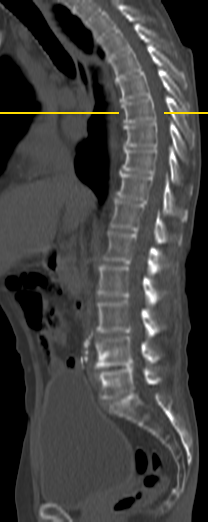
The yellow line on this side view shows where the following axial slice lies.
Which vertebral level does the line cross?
Level: T8.
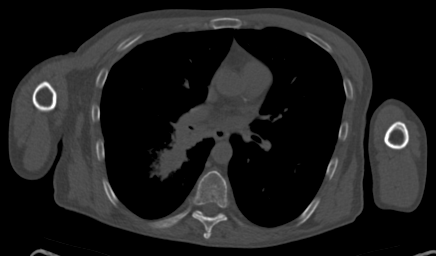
Axial CT, bone window.
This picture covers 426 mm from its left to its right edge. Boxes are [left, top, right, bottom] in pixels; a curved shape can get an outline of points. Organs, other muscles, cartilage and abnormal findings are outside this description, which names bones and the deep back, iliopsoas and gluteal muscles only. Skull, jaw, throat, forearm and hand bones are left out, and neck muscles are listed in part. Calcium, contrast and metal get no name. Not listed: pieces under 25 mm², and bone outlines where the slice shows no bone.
Part of T7 at [203, 231, 210, 238]. The T8 vertebra is at [194, 171, 227, 207] and [193, 212, 225, 230]. The left 4th rib is at [306, 32, 332, 51]. Left 5th rib at [343, 79, 352, 99]. Left 6th rib: [339, 122, 347, 141]. Left 7th rib: [327, 159, 336, 179]. The left 8th rib is at [297, 199, 318, 225]. Right 4th rib: [117, 35, 141, 50]. Right 5th rib at [96, 69, 107, 87]. The right 6th rib is at [93, 105, 99, 121]. Right 7th rib: [96, 140, 104, 161]. The right 8th rib is at [103, 180, 118, 205]. The right 9th rib is at [155, 199, 192, 227]. Sternum: [211, 18, 240, 28]. Left humerus at [384, 121, 409, 149]. The right humerus is at [32, 81, 56, 111]. Left deep back muscles at [214, 223, 247, 241]. The right deep back muscles are at [176, 220, 202, 235].